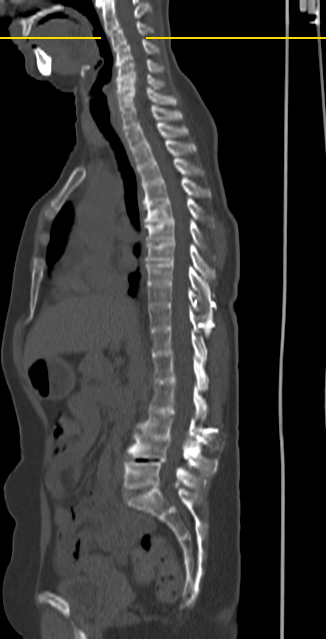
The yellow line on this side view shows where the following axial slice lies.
The slice is at C3.
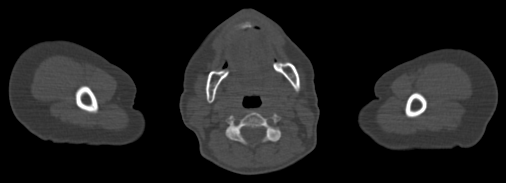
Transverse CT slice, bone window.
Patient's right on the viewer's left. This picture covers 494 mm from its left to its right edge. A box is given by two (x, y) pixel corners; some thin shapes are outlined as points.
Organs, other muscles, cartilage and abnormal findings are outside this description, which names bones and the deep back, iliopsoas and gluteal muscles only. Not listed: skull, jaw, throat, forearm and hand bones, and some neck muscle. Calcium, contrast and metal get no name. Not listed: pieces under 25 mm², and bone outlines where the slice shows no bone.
C3 vertebra: (225, 112)-(279, 145). Left humerus at (405, 92)-(426, 118). The right humerus is at (76, 86)-(98, 113).